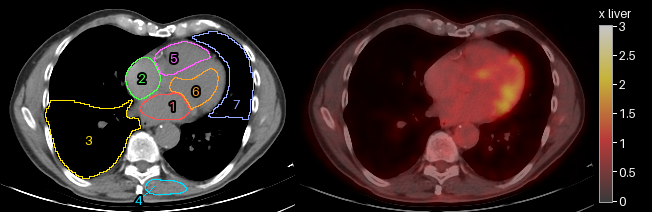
[18F]FDG PET/CT, axial view; left: CT; right: fused PET/CT.
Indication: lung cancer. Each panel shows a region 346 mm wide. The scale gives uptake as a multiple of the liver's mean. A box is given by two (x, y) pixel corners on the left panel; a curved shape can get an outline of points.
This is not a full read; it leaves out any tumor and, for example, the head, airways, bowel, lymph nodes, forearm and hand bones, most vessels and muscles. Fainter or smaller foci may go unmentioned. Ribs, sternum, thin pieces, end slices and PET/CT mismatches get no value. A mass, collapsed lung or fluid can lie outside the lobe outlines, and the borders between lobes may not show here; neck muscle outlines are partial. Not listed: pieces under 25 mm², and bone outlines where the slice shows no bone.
Chest.
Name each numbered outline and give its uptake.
1: left atrium, about 0.9 x liver
2: right atrium, about 0.7 x liver
3: lower lobe of the right lung, about 0.2 x liver
4: left paraspinal muscles, about 0.3 x liver
5: right ventricle, about 0.7 x liver
6: left ventricle, about 1.0 x liver
7: upper lobe of the left lung, about 0.2 x liver
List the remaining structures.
Lower lobe of the left lung: (164, 116)-(246, 180); about 0.3 x liver
Middle lobe of the right lung: (49, 26)-(162, 107); about 0.1 x liver
Heart muscle: outline (208, 59) (220, 61) (224, 65) (227, 83) (222, 97) (212, 108) (195, 114) (192, 110) (208, 101) (216, 91) (218, 72) (209, 67) (191, 78) (182, 78) (175, 74)
Aorta: (155, 123)-(180, 148); about 0.7 x liver
Right paraspinal muscles: (101, 178)-(135, 193); about 0.3 x liver
Right scapula: (22, 108)-(35, 127)
Sternum: (150, 26)-(174, 36)
Vertebrae (parts of two levels): (127, 134)-(158, 161) and (125, 169)-(158, 182) and (136, 186)-(141, 194)
Right ribs: (55, 39)-(68, 55) and (44, 65)-(52, 80) and (43, 91)-(48, 108) and (45, 127)-(53, 152) and (64, 170)-(90, 186)
Left ribs: (244, 46)-(254, 61) and (254, 72)-(259, 86) and (252, 97)-(257, 112) and (242, 127)-(250, 145) and (199, 164)-(232, 187)